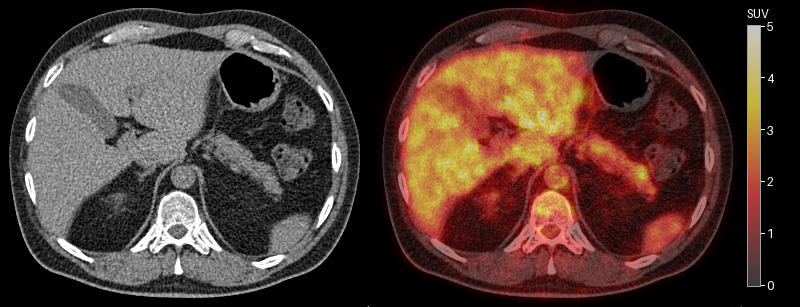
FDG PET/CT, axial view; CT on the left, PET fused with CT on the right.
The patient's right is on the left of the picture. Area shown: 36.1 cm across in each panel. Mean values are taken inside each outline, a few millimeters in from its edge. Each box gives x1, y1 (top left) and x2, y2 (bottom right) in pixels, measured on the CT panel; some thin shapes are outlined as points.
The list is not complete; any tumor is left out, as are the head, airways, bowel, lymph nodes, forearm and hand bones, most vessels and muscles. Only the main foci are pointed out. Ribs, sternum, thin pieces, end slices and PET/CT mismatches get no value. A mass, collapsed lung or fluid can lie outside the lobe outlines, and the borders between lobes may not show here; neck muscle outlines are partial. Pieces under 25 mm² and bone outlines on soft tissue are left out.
Abdomen.
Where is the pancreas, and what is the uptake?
Outline 218,134 237,141 252,152 256,161 272,167 281,187 278,200 211,143 210,135 215,137; SUVmean 2.4, below the liver.
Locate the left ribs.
At x1=319 y1=87 x2=332 y2=111 and x1=333 y1=144 x2=340 y2=171 and x1=316 y1=197 x2=332 y2=228 and x1=199 y1=224 x2=221 y2=250 and x1=251 y1=255 x2=281 y2=268.
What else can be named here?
Gallbladder: x1=61 y1=84 x2=115 y2=134; SUVmean 2.0, below the liver
Inferior vena cava: x1=136 y1=152 x2=158 y2=166; SUVmean 2.9, similar to the liver
Portal and splenic vein: x1=116 y1=131 x2=135 y2=146 and x1=230 y1=163 x2=241 y2=173
Right kidney: x1=115 y1=195 x2=121 y2=199
Left deep back muscles: x1=184 y1=251 x2=247 y2=282; SUVmean 0.8
Spleen: x1=268 y1=214 x2=311 y2=253; SUVmean 2.0, below the liver
Aorta: x1=171 y1=166 x2=195 y2=188; SUVmean 2.3, below the liver
Right ribs: x1=44 y1=64 x2=61 y2=86 and x1=25 y1=118 x2=35 y2=142 and x1=25 y1=174 x2=35 y2=203 and x1=131 y1=226 x2=157 y2=251 and x1=59 y1=240 x2=93 y2=262
Right deep back muscles: x1=104 y1=251 x2=174 y2=279; SUVmean 0.9
Liver: x1=30 y1=44 x2=229 y2=237; SUVmean 2.9
Vertebrae (parts of two levels): x1=150 y1=192 x2=207 y2=253 and x1=175 y1=258 x2=181 y2=273; SUVmean 2.3
Stomach: x1=216 y1=50 x2=280 y2=111; SUVmean 0.1, well below the liver
Right adrenal gland: x1=136 y1=167 x2=154 y2=182